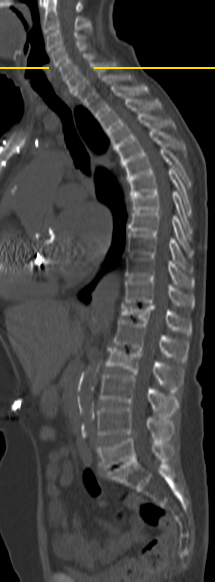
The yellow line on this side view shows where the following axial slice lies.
The slice is at C5.
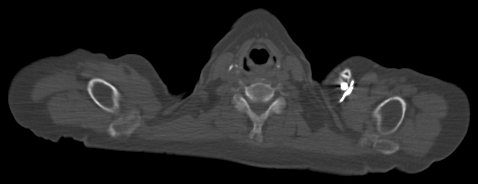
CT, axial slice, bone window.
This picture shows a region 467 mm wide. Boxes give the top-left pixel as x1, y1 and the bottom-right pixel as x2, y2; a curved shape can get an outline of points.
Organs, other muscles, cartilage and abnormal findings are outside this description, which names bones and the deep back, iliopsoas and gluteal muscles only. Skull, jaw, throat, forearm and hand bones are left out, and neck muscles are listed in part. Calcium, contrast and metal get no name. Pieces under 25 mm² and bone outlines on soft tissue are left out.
[{"structure": "C5", "location": "x1=232 y1=81 x2=288 y2=100"}, {"structure": "part of C6", "location": "outline 235,95 242,96 249,109 258,116 276,99 283,98 285,101 280,112 270,112 263,119 260,140 255,134 250,137 252,118 248,112 236,108 232,101"}, {"structure": "left humerus", "location": "x1=371 y1=96 x2=405 y2=136"}, {"structure": "right humerus", "location": "x1=87 y1=78 x2=121 y2=113"}, {"structure": "left scapula", "location": "x1=370 y1=134 x2=397 y2=153"}, {"structure": "right scapula", "location": "x1=109 y1=111 x2=137 y2=136"}, {"structure": "left paraspinal muscles (part)", "location": "x1=264 y1=118 x2=288 y2=143"}, {"structure": "right paraspinal muscles (part)", "location": "x1=223 y1=113 x2=246 y2=137"}]